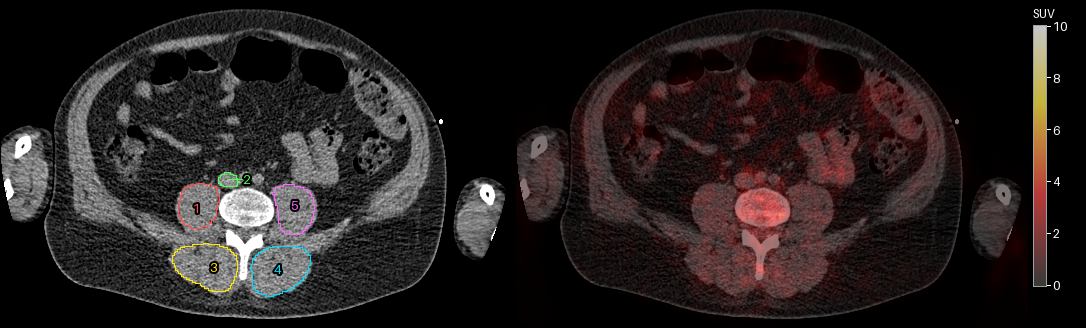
FDG PET/CT, transverse slice; left: CT; right: fused PET/CT.
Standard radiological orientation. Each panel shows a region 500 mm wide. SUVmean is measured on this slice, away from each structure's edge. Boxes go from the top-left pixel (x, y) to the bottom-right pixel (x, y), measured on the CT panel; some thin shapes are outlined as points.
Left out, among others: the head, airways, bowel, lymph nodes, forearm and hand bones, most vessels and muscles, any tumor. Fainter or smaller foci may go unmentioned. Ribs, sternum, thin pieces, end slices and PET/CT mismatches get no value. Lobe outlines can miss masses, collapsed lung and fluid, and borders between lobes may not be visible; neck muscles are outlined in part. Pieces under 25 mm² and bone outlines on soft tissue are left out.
Abdomen.
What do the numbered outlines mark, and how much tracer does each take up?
1: right psoas, SUVmean about 1.0
2: inferior vena cava, SUVmean about 1.4
3: right deep back muscles, SUVmean about 1.0
4: left deep back muscles, SUVmean about 1.0
5: left psoas, SUVmean about 0.9
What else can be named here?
Left ilium: (341, 218) to (348, 226)
Vertebra: (220, 187) to (273, 225) and outline (228, 232) (236, 235) (243, 244) (258, 235) (262, 241) (262, 245) (248, 254) (247, 273) (243, 279) (240, 277) (240, 251) (237, 246) (228, 243); SUVmean about 2.8